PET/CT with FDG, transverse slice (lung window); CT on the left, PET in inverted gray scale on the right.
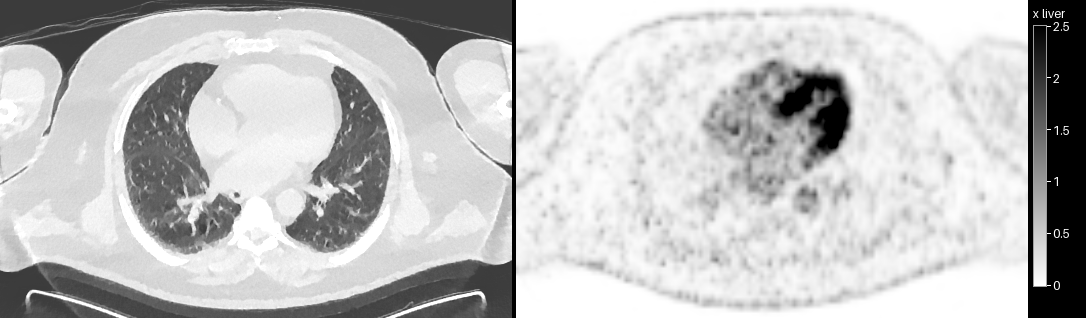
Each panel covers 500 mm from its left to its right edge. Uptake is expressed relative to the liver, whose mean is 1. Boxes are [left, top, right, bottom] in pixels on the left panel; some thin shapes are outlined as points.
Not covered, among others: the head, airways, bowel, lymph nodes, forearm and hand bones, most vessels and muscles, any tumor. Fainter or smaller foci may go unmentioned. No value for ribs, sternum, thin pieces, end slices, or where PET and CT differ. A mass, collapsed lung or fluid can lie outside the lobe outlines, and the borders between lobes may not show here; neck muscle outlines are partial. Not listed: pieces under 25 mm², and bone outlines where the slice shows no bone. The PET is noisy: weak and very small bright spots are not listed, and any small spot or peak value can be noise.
Chest.
The left lower lobe is at [287, 133, 390, 252]. The right lower lobe is at [124, 151, 240, 253]. The right middle lobe is at [123, 61, 215, 163]. Left upper lobe, [318, 67, 387, 167], mean uptake 0.2 times the liver's. The myocardium is at outline 306,77 316,77 331,89 336,122 327,150 319,158 303,162 298,161 298,155 314,147 326,122 326,106 320,91 314,87 301,88 279,116 261,116 261,112 284,88, over 2.5 x liver, where the scale ends. Left atrium, [220, 137, 294, 190], mean uptake 0.8 times the liver's. The right atrium is at [189, 99, 239, 154], mean uptake 0.9 times the liver's. The left ventricle is at [258, 88, 325, 156], mean uptake 1.9 times the liver's. The right ventricle is at [223, 65, 299, 116], mean uptake 1.2 times the liver's. The aorta is at [276, 190, 303, 216], mean uptake 0.9 times the liver's. Left deep back muscles [263, 249, 307, 276]: mean uptake 0.3 times the liver's. Right deep back muscles [211, 249, 251, 273]: mean uptake 0.3 times the liver's. Left humerus at [497, 90, 511, 115]. Right humerus, [0, 98, 16, 123], mean uptake 0.2 times the liver's. Sternum at [237, 38, 271, 53]. The vertebrae (parts of three levels) are at [241, 199, 274, 230] and [239, 236, 252, 244] and [264, 236, 275, 244] and [238, 240, 277, 255] and [255, 259, 260, 264]. The right ribs are at outline 143,83 126,119 122,144 115,154 115,134 121,114 132,94 and outline 121,197 134,221 152,242 169,256 188,261 172,265 152,255 127,224 and [227, 222, 241, 243]. Left ribs: [328, 54, 340, 65] and outline 385,105 393,119 397,145 399,146 397,168 392,153 388,123 386,122 and outline 386,209 384,225 364,251 342,264 329,261 331,257 340,256 356,245 and [273, 224, 297, 247].